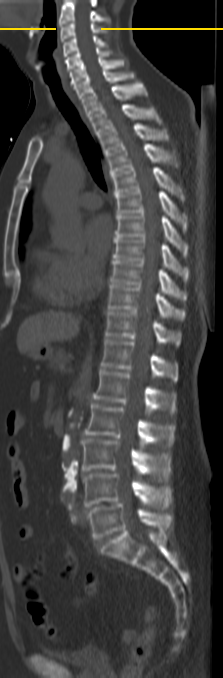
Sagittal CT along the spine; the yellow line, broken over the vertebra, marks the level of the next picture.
Level: C3.
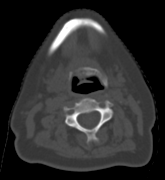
CT, axial slice, bone window.
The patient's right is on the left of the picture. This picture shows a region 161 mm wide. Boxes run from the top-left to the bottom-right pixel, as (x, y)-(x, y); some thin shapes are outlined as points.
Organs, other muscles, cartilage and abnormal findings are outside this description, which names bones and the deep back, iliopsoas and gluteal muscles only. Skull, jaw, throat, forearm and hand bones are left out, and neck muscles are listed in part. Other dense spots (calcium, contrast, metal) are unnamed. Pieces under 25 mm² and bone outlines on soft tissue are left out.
| Structure | Location |
|---|---|
| C3 vertebra | (64, 98)-(112, 143) |